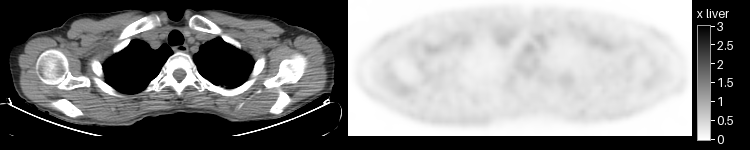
18F-FDG PET/CT, axial slice; left: CT; right: PET, darker meaning more uptake.
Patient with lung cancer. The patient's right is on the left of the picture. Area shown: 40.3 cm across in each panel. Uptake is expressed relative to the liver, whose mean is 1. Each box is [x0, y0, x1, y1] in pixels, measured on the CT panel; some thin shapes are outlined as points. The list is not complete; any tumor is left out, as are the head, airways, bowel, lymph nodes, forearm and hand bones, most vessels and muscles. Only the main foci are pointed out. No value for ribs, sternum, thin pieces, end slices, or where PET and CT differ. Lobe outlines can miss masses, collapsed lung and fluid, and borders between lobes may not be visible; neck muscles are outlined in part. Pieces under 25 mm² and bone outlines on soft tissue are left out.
Lower neck and top of the chest.
On this slice:
- Left upper lobe: [194, 38, 253, 87]; mean uptake 0.3 times the liver's
- Right upper lobe: [103, 40, 172, 94]; mean uptake 0.2 times the liver's
- Left thyroid lobe: [180, 28, 190, 36]
- Right thyroid lobe: [163, 28, 171, 36]
- Left deep back muscles: [183, 87, 206, 104]; mean uptake 0.3 times the liver's
- Right deep back muscles: [151, 87, 175, 104]; mean uptake 0.3 times the liver's
- Left clavicle: [190, 17, 220, 33]
- Right clavicle: [121, 18, 158, 38]
- Left humerus: [286, 54, 306, 77]
- Right humerus: [36, 50, 69, 86]; mean uptake 0.3 times the liver's
- Left scapula: outline 285,60 285,69 299,78 282,85 281,91 290,100 281,111 273,112 271,109 279,92 276,88 267,87 264,81 275,76; mean uptake 0.3 times the liver's
- Right scapula: [56, 73, 89, 89] and [53, 99, 81, 115]; mean uptake 0.4 times the liver's
- Vertebrae (parts of two levels): [166, 53, 192, 67] and [156, 68, 203, 91]
- Right ribs: [115, 40, 128, 51] and [93, 62, 101, 75] and [146, 69, 164, 91] and [98, 81, 114, 94]
- Left ribs: [223, 37, 239, 47] and [253, 60, 262, 75] and outline 194,69 203,79 225,90 238,88 247,82 251,83 241,92 224,95 205,88 196,76